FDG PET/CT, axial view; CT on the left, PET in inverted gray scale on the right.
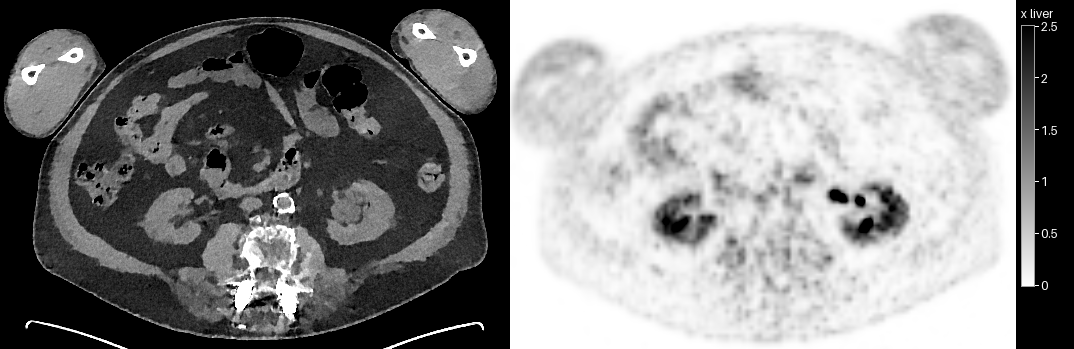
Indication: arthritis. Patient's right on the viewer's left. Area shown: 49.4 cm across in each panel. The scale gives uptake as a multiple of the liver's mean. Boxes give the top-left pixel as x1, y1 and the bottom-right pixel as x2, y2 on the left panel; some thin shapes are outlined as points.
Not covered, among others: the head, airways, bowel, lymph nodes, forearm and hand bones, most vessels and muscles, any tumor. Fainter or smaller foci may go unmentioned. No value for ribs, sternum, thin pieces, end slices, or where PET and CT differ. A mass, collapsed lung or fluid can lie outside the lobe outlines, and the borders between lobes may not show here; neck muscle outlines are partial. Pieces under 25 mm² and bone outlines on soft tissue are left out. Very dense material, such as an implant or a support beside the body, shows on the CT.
Abdominal level.
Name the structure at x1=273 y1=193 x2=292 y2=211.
Aorta, about 0.8 x liver.
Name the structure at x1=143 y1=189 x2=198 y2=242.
Right kidney, about 1.8 x liver.
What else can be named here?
Right paraspinal muscles: x1=181 y1=288 x2=236 y2=320 and x1=249 y1=310 x2=253 y2=317; about 0.2 x liver
Left psoas muscle: x1=298 y1=230 x2=322 y2=277; about 0.7 x liver
Right psoas muscle: x1=204 y1=224 x2=237 y2=275; about 0.8 x liver
IVC: x1=241 y1=198 x2=261 y2=211
Vertebra: x1=242 y1=226 x2=297 y2=269 and outline 285,273 289,273 304,286 311,287 312,292 296,289 289,281 284,281 277,291 275,289 269,291; about 0.7 x liver
Left kidney: x1=328 y1=181 x2=395 y2=245; about 1.7 x liver
Left paraspinal muscles: x1=301 y1=282 x2=344 y2=318 and x1=252 y1=322 x2=260 y2=326; about 0.3 x liver
On PET there is increased uptake at x1=320 y1=189 x2=337 y2=202, x1=346 y1=217 x2=363 y2=237 and x1=366 y1=190 x2=389 y2=230, in or next to the left kidney (brightest of these: peak above the display maximum of 2.5 x liver). On PET there is increased uptake at x1=151 y1=211 x2=178 y2=234 and x1=191 y1=216 x2=202 y2=221, in or next to the right kidney (highest among them: peak above the display maximum of 2.5 x liver).